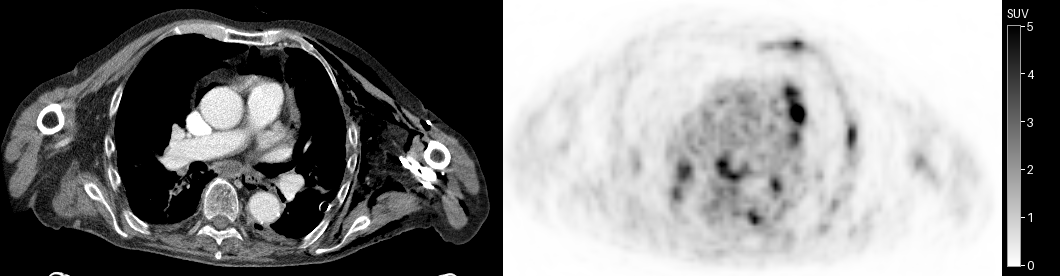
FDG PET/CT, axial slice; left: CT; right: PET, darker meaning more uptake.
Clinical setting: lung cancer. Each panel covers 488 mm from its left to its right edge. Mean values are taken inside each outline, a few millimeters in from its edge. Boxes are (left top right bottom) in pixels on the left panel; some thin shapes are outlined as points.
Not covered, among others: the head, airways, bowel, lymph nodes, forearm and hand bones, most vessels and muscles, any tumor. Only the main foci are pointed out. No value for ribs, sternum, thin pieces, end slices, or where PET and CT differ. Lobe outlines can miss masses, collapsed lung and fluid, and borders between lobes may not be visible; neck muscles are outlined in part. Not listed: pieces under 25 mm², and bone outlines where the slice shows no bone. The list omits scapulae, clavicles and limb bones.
Chest.
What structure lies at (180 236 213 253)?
Right deep back muscles, SUVmean 0.8.
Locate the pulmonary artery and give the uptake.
Outline 261,82 277,85 282,91 282,103 270,121 251,130 242,146 233,152 191,161 178,158 177,148 183,140 242,127 248,115 249,91; SUVmean 1.6.
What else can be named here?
Right upper lobe: (115 34 247 141) and (197 90 205 101); SUVmean 0.3
Left lower lobe: (273 190 330 235); SUVmean 0.7
Left upper lobe: (283 50 345 201); SUVmean 0.6
Left ribs: (314 50 337 90) and (349 128 356 146) and (348 156 356 170) and (338 184 348 204) and (300 222 327 247)
Right middle lobe: (117 120 173 173); SUVmean 0.8
Sternum: (223 29 267 44)
Left deep back muscles: (224 241 262 256); SUVmean 0.9
Aorta: (200 87 242 127) and (248 191 279 223); SUVmean 1.5
Vertebrae (parts of two levels): (204 179 237 221) and (198 227 240 243) and (215 251 220 258); SUVmean 2.2
Right lower lobe: (121 165 213 226); SUVmean 0.8
Right ribs: (109 88 122 116) and (106 137 113 156) and (109 168 119 190) and (126 211 148 233)
Increased uptake in the chest, left of the midline, next to the left upper lobe and the pulmonary artery covers (283 86 303 145) (peak above SUV 5, the top of the scale). Focal uptake in the chest, near the midline, next to the spine and the pulmonary artery, at (212 159 245 182): peak above SUV 5, the top of the scale. Focal uptake in the chest, left of the midline, next to the aorta, at (244 212 254 224): peak above SUV 5, the top of the scale. Focal uptake in the chest, left of the midline, next to the aorta, at (268 177 278 190): peak SUV 4.8 in this picture. Focal uptake in the chest, left of the midline, next to the left upper lobe and a left rib, at (345 126 350 147): peak SUV 4.7 in this picture. Focal uptake in the chest, left of the midline, next to the left upper lobe, at (287 41 298 49): peak SUV 4.6 in this picture.